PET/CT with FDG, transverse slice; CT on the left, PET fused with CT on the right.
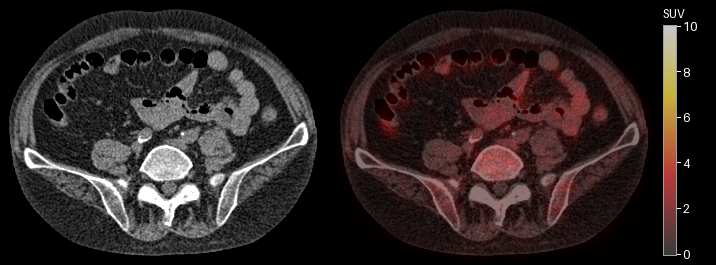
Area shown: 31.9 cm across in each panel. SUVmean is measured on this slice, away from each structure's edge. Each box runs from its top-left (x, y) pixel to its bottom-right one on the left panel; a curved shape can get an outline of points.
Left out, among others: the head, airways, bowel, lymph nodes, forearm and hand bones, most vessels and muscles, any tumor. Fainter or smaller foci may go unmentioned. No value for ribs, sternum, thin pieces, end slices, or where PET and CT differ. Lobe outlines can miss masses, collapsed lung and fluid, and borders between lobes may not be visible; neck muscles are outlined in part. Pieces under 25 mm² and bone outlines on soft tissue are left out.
The slice passes through the pelvis.
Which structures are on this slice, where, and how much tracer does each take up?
| Structure | Location | Uptake |
|---|---|---|
| left iliac artery | (180, 128) to (198, 142) | - |
| right iliac artery | (137, 128) to (152, 142) | - |
| left iliac vein | (166, 139) to (188, 150) | - |
| right common iliac vein | (131, 142) to (142, 153) | - |
| left deep back muscles | (177, 205) to (212, 236) | SUVmean 0.6 |
| right deep back muscles | (131, 203) to (162, 239) | SUVmean 0.7 |
| left gluteus medius | outline (293, 148) (298, 148) (298, 156) (249, 199) (240, 201) (240, 188) (246, 176) | SUVmean 0.8 |
| right gluteus medius | outline (43, 169) (61, 172) (87, 183) (96, 192) (101, 207) (43, 178) (40, 175) | SUVmean 0.7 |
| left psoas | (199, 129) to (230, 167) | SUVmean 1.1 |
| right psoas | (93, 140) to (127, 170) | SUVmean 1.0 |
| left ilium | outline (302, 122) (307, 126) (307, 141) (248, 171) (239, 183) (235, 207) (225, 221) (217, 225) (220, 194) (231, 174) (281, 148) | SUVmean 1.2 |
| right ilium | outline (25, 148) (33, 149) (51, 163) (112, 183) (121, 196) (128, 230) (123, 230) (109, 215) (100, 192) (87, 179) (58, 168) (31, 168) (23, 156) | SUVmean 1.2 |
| sacrum | (209, 174) to (224, 185) and (117, 179) to (127, 187) | - |
| vertebra | (140, 146) to (192, 181) and outline (151, 189) (163, 202) (176, 199) (183, 189) (192, 192) (196, 198) (180, 202) (173, 209) (170, 224) (165, 224) (165, 209) (155, 202) (142, 199) | SUVmean 2.0 |